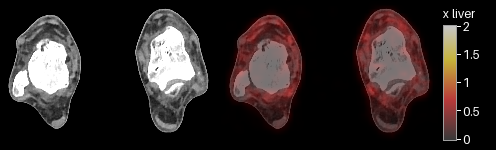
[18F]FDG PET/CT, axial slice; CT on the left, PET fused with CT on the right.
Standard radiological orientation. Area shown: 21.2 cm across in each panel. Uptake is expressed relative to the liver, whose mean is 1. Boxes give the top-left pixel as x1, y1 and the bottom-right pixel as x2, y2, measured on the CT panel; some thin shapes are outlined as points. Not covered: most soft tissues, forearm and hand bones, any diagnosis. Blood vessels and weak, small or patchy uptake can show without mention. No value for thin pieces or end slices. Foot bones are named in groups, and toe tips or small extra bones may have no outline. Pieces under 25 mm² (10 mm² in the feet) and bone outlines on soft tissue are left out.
Ankle or foot level.
Anatomy and uptake:
Right fibula: x1=13 y1=70 x2=30 y2=95; mean uptake 0.1 times the liver's
Left tarsal bones: x1=148 y1=27 x2=195 y2=96; mean uptake 0.1 times the liver's
Right tarsal bones: x1=27 y1=39 x2=69 y2=95; mean uptake 0.1 times the liver's